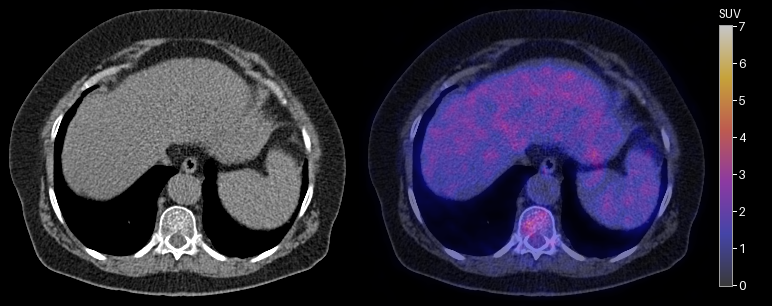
[18F]FDG PET/CT, axial slice; CT on the left, PET fused with CT on the right.
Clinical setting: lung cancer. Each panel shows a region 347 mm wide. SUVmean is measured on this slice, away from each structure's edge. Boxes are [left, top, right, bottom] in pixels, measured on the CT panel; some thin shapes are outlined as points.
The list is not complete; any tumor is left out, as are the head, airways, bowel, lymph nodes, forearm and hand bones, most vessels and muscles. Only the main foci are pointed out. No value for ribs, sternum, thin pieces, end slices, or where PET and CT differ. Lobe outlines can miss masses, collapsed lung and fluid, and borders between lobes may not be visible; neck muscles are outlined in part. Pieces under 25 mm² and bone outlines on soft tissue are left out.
Level of the lung bases and upper abdomen.
On this slice:
Liver: [62, 57, 262, 200]; mean SUV 1.9
Lower lobe of the left lung: outline 208,164 212,165 219,207 231,224 253,233 270,233 285,227 295,217 275,246 247,257 226,255 214,246 203,226 205,199 202,187 and [302, 167, 307, 200]; mean SUV 0.3
Lower lobe of the right lung: outline 77,101 65,124 58,157 62,183 77,199 89,204 110,204 124,196 153,168 162,165 176,171 156,196 152,232 133,252 114,255 86,246 66,223 57,201 54,189 56,136 63,117; mean SUV 0.4
Spleen: [219, 148, 301, 229]; mean SUV 1.6
Aorta: [168, 173, 201, 204]; mean SUV 0.9
IVC: [149, 148, 168, 164]
Left paraspinal muscles: [180, 254, 235, 275]; mean SUV 0.6
Right paraspinal muscles: [120, 254, 172, 272]; mean SUV 0.7
Vertebra: [156, 207, 196, 258]; mean SUV 2.3
Right ribs: [52, 114, 62, 136] and [49, 188, 61, 220] and [134, 234, 157, 257] and [85, 248, 104, 258]
Left ribs: [302, 128, 309, 147] and [300, 185, 312, 215] and [197, 235, 225, 260] and [253, 245, 278, 261]